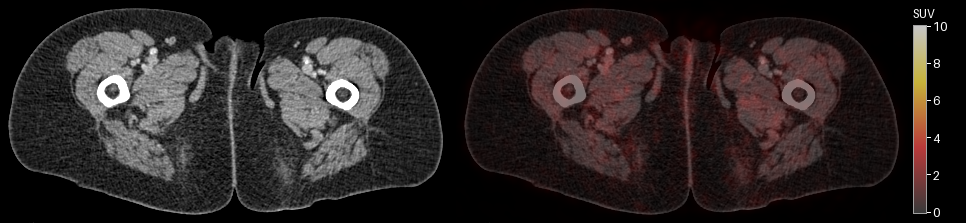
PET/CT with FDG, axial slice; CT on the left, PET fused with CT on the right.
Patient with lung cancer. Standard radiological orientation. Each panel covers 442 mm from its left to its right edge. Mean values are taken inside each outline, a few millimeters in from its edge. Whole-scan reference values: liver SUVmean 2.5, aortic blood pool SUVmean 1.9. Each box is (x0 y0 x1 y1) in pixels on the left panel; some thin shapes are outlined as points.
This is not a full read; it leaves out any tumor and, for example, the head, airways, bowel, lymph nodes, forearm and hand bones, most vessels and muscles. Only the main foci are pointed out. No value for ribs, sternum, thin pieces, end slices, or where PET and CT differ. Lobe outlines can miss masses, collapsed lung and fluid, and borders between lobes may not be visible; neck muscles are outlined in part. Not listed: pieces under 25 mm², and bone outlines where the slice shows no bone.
Upper thighs.
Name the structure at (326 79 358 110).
Left femur, SUVmean 0.6.
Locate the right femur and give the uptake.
At (97 75 129 106); SUVmean 0.8.
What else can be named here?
Left gluteus maximus: (308 125 361 177); SUVmean 0.6
Right gluteus maximus: (104 124 170 175); SUVmean 0.6